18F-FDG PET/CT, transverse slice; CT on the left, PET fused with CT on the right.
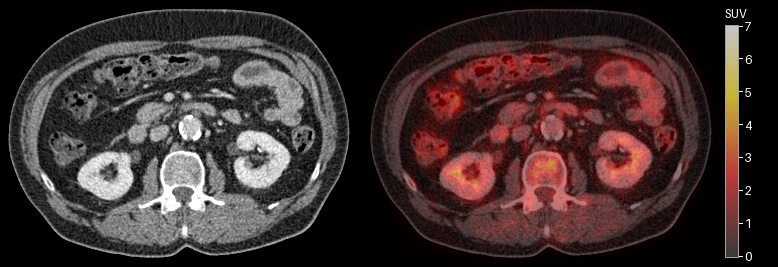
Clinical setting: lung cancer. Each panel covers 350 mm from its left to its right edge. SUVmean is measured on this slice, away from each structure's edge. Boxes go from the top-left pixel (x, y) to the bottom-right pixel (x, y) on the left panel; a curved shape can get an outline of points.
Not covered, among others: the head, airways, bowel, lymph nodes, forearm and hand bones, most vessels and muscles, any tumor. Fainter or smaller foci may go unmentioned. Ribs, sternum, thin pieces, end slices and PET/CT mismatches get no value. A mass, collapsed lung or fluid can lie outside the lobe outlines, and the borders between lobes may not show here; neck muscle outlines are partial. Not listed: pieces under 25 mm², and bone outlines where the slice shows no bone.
Abdominal level.
The left kidney is at (234, 130) to (290, 187), SUVmean 2.2. Right kidney, (78, 151) to (133, 200), SUVmean 2.2. The pancreas is at (137, 102) to (170, 121), SUVmean 1.4. Aorta, (178, 116) to (202, 138), SUVmean 1.3. Inferior vena cava: (151, 125) to (168, 141). Left deep back muscles, (191, 204) to (259, 240), SUVmean 0.9. Right deep back muscles, (106, 210) to (177, 243), SUVmean 0.9. The left psoas is at (208, 156) to (223, 190), SUVmean 0.8. The right psoas is at (143, 161) to (157, 194), SUVmean 0.8. Vertebrae (parts of two levels) outline (174, 151) (197, 154) (203, 167) (203, 194) (223, 204) (204, 200) (203, 210) (198, 209) (192, 200) (195, 191) (183, 184) (171, 190) (174, 200) (167, 212) (161, 212) (161, 204) (157, 201) (140, 207) (163, 194) (161, 167) (166, 156) and (171, 201) to (179, 209) and (189, 202) to (196, 209): SUVmean 2.4. The right rib is at (41, 171) to (53, 189). Left ribs at (312, 162) to (319, 178) and (269, 202) to (279, 208).